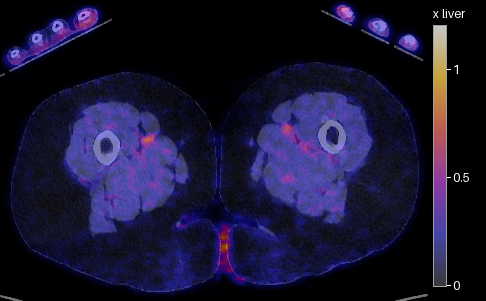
FDG PET/CT, axial view; PET fused with CT.
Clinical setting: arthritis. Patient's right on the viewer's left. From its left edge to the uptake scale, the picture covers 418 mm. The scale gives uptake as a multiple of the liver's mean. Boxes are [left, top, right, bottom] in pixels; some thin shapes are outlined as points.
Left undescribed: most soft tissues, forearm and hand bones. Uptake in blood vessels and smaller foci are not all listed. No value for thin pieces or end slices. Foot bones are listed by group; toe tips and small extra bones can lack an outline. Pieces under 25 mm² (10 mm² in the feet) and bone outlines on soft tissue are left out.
The slice passes through the thighs.
Left femur, [319, 118, 345, 152], mean uptake 0.1 times the liver's. The right femur is at [93, 129, 120, 164], mean uptake 0.1 times the liver's.